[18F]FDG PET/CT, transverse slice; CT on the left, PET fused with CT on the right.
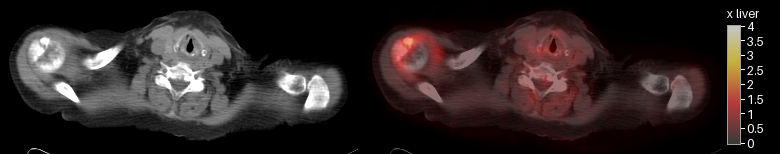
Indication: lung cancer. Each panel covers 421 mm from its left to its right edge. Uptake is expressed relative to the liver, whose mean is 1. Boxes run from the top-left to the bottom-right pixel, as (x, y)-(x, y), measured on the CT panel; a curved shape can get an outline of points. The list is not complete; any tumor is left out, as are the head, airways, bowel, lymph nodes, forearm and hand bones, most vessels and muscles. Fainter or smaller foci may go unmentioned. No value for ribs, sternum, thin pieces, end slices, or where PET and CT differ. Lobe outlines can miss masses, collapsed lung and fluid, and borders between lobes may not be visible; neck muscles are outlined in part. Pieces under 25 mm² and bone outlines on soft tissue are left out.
Lower neck.
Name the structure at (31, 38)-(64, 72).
Right humerus, mean uptake 0.5 times the liver's.
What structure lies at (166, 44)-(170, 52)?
Right thyroid lobe.
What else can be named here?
Left deep back muscles (part): (180, 95)-(204, 116); mean uptake 0.6 times the liver's
Right clavicle: (80, 50)-(114, 68)
Left scapula: (306, 77)-(327, 106); mean uptake 0.3 times the liver's
Right scapula: (55, 82)-(76, 100)
Cervical vertebrae (parts of two levels): (158, 63)-(203, 81) and (155, 75)-(169, 84) and (190, 81)-(202, 86) and (180, 85)-(202, 95)
Right deep back muscles (part): (149, 87)-(168, 107); mean uptake 0.4 times the liver's
Left clavicle: (280, 76)-(305, 91)
Focal uptake in the right arm or shoulder, at (46, 36)-(57, 40): peak uptake 1.7 times the liver's mean.